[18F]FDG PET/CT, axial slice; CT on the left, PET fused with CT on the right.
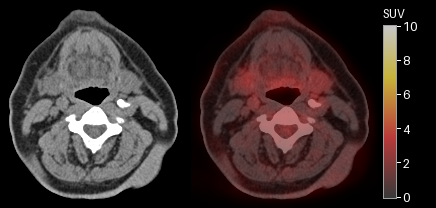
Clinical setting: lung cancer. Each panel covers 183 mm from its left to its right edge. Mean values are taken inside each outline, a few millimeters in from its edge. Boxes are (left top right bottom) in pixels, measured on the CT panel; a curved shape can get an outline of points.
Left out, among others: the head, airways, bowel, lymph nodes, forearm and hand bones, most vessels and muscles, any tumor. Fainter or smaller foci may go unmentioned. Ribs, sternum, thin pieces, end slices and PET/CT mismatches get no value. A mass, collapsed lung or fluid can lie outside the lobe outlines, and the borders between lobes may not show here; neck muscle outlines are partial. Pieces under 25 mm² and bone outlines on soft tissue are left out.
The slice passes through the middle of the neck.
[{"structure": "cervical vertebra", "location": "outline 95,106 103,111 109,123 120,126 120,132 107,136 93,152 77,132 70,130 70,122 66,119 74,116 78,122", "uptake": "SUVmean about 2.0"}]